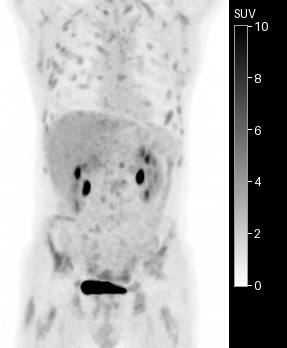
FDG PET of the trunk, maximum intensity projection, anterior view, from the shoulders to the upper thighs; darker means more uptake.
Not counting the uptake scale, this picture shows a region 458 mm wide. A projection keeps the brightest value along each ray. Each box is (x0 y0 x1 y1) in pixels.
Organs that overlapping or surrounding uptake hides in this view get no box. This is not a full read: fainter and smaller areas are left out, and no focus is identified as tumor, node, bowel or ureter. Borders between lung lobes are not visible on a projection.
Liver (44 110 141 198): projected value about SUV 3.1. The left kidney is at (130 139 165 207), peak over SUV 10, where the scale ends. The right kidney is at (60 157 96 218), peak over SUV 10, where the scale ends. Urinary bladder, (79 271 128 300), peak over SUV 10, where the scale ends.
Increased uptake over the right hip bone covers (48 241 63 270) (peak SUV 6.2 in this picture). There is a focus of increased uptake over a left rib (peak SUV 5.1 in this picture), at (166 112 171 120). There is a focus of increased uptake over the right hip bone (peak SUV 4.8 in this picture), at (61 256 71 270).
Further areas of uptake project over the abdomen or pelvis at (114 272 130 282), (101 269 113 281), (87 267 94 273), (123 269 128 273) and (108 295 110 296); highest among them: peak SUV 6.1 in this picture.